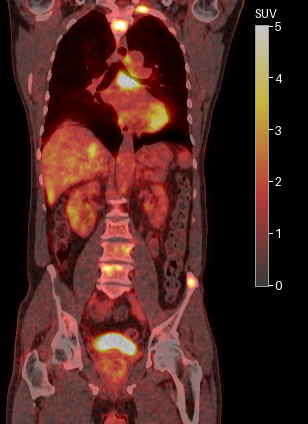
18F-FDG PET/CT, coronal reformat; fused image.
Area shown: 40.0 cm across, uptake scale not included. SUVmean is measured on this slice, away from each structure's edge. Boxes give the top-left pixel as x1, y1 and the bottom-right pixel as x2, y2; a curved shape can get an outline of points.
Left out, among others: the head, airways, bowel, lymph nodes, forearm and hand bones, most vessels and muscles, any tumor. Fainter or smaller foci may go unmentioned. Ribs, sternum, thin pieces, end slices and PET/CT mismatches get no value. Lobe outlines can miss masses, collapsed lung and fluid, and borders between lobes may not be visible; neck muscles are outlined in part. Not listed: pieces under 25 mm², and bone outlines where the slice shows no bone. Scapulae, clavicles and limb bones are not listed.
The plane lies in the middle of the trunk.
| Structure | Location | Uptake |
|---|---|---|
| left adrenal gland | x1=135 y1=167 x2=140 y2=179 | - |
| right adrenal gland | x1=97 y1=165 x2=106 y2=175 | - |
| left kidney | x1=147 y1=184 x2=168 y2=228 | - |
| right kidney | x1=66 y1=180 x2=99 y2=235 | SUVmean 2.4 |
| liver | x1=42 y1=126 x2=108 y2=203 | SUVmean 2.2 |
| left lower lobe | x1=134 y1=128 x2=190 y2=149 | SUVmean 0.2 |
| right lower lobe | x1=42 y1=69 x2=121 y2=155 | SUVmean 0.6 |
| right middle lobe | x1=50 y1=81 x2=77 y2=87 | - |
| left upper lobe | x1=127 y1=17 x2=187 y2=132 | SUVmean 0.5 |
| right upper lobe | x1=50 y1=11 x2=113 y2=82 | SUVmean 0.4 |
| pancreas | x1=145 y1=171 x2=165 y2=181 | SUVmean 1.4 |
| spleen | x1=177 y1=152 x2=190 y2=168 | SUVmean 1.4 |
| stomach | x1=137 y1=143 x2=171 y2=166 | SUVmean 1.6 |
| myocardium | x1=147 y1=103 x2=167 y2=128 | SUVmean 3.6 |
| left atrium | x1=109 y1=88 x2=146 y2=117 | SUVmean 1.8 |
| aorta | x1=115 y1=135 x2=134 y2=190 and x1=127 y1=53 x2=143 y2=67 | SUVmean 1.7 |
| left iliac or femoral vein | x1=127 y1=293 x2=144 y2=320 | SUVmean 1.6 |
| right iliac or femoral vein | x1=90 y1=298 x2=93 y2=303 | - |
| pulmonary artery | x1=136 y1=69 x2=147 y2=78 | SUVmean 1.8 |
| left gluteus medius | x1=186 y1=289 x2=207 y2=354 | SUVmean 0.6 |
| right gluteus medius | x1=22 y1=272 x2=51 y2=354 | SUVmean 0.7 |
| left gluteus minimus | x1=177 y1=310 x2=193 y2=354 | SUVmean 0.7 |
| right gluteus minimus | outline 53,306 58,317 57,331 47,348 36,350 48,333 | SUVmean 0.8 |
| left iliopsoas | outline 133,229 141,236 145,249 152,261 155,272 155,292 157,293 157,303 160,309 173,308 181,298 179,307 159,324 150,324 134,290 133,270 135,261 132,256 132,250 136,236 132,232 | SUVmean 0.7 |
| right iliopsoas | x1=55 y1=223 x2=101 y2=316 | SUVmean 0.7 |
| left hip bone | outline 188,272 193,274 198,284 189,296 177,321 175,331 179,344 177,346 164,346 158,350 151,356 151,365 146,367 150,334 153,328 163,323 182,307 187,292 and x1=127 y1=383 x2=135 y2=393 | SUVmean 1.1 |
| right hip bone | outline 47,265 51,265 54,270 54,288 60,300 60,305 71,315 77,325 81,369 78,367 67,369 65,364 70,359 68,351 61,346 55,346 52,342 59,327 59,321 57,320 56,304 52,295 51,281 46,269 and x1=89 y1=383 x2=97 y2=393 | SUVmean 0.9 |
| sacrum | x1=97 y1=283 x2=127 y2=297 | SUVmean 1.6 |
| vertebrae (parts of 8 levels) | x1=133 y1=0 x2=138 y2=1 and x1=96 y1=0 x2=133 y2=18 and x1=110 y1=19 x2=127 y2=31 and x1=113 y1=32 x2=121 y2=40 and x1=110 y1=201 x2=117 y2=202 and x1=106 y1=210 x2=126 y2=215 and x1=101 y1=220 x2=131 y2=237 and x1=100 y1=242 x2=132 y2=260 and x1=98 y1=263 x2=132 y2=282 | SUVmean 2.0 away from the focus |
| right ribs | x1=106 y1=13 x2=110 y2=22 and x1=66 y1=19 x2=75 y2=27 and x1=57 y1=36 x2=61 y2=42 and x1=50 y1=51 x2=54 y2=61 and x1=48 y1=71 x2=50 y2=80 and x1=46 y1=92 x2=49 y2=98 and x1=43 y1=107 x2=47 y2=115 and x1=40 y1=126 x2=42 y2=134 and x1=37 y1=148 x2=39 y2=158 and x1=39 y1=174 x2=41 y2=183 and x1=42 y1=204 x2=45 y2=209 | - |
| left ribs | outline 139,6 141,8 155,9 156,11 159,11 164,17 164,20 159,16 154,16 153,14 150,14 149,12 141,12 140,10 136,10 and x1=130 y1=19 x2=132 y2=23 and x1=168 y1=28 x2=174 y2=35 and x1=179 y1=45 x2=184 y2=52 and x1=185 y1=64 x2=188 y2=72 and x1=186 y1=81 x2=190 y2=87 and x1=186 y1=99 x2=190 y2=106 and x1=186 y1=114 x2=190 y2=123 and x1=189 y1=135 x2=192 y2=142 and x1=193 y1=158 x2=195 y2=166 and x1=193 y1=188 x2=194 y2=196 | - |
There is a focus of increased uptake in the chest, left of the midline (peak above SUV 5, the top of the scale), at x1=116 y1=69 x2=139 y2=83. A focus of increased uptake lies in the spine, at x1=114 y1=23 x2=124 y2=29; peak above SUV 5, the top of the scale. There is a focus of increased uptake at the edge of a left rib (peak SUV 4.6 in this picture), at x1=138 y1=6 x2=147 y2=12.
There is increased uptake at x1=97 y1=334 x2=135 y2=354 (peak above SUV 5, the top of the scale).